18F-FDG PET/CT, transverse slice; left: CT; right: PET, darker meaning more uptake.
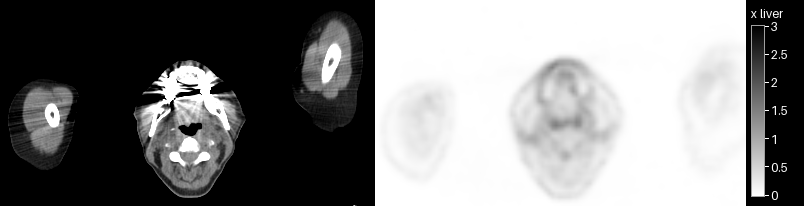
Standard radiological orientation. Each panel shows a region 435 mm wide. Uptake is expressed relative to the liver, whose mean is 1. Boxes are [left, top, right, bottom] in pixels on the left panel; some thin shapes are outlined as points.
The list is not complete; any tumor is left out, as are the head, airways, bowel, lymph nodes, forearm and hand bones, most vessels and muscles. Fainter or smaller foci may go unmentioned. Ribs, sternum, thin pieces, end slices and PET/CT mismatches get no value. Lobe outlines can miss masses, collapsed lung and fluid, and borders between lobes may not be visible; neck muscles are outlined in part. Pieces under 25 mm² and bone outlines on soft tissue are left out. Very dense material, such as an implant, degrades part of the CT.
Level of the upper cervical spine.
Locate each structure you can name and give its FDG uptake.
Anatomy and uptake:
- Left humerus: [322, 42, 340, 80]; about 0.2 x liver
- Right humerus: [45, 103, 58, 126]; about 0.3 x liver
- Cervical vertebrae (parts of two levels): [182, 137, 196, 150] and [209, 141, 213, 145] and [170, 152, 178, 160] and [195, 153, 208, 163] and [175, 156, 184, 164]
Focal uptake at the level of the upper neck, near the midline, in front of the spine, at [177, 122, 184, 126]: up to 1.5 x liver.